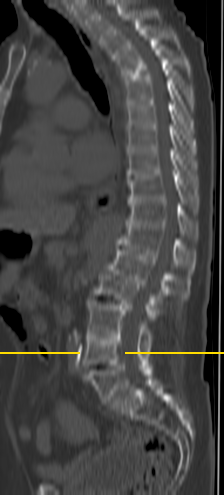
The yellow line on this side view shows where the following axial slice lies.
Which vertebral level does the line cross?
Level: L4.
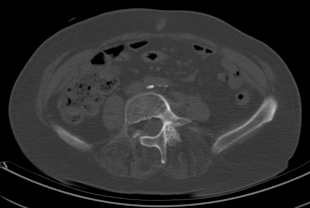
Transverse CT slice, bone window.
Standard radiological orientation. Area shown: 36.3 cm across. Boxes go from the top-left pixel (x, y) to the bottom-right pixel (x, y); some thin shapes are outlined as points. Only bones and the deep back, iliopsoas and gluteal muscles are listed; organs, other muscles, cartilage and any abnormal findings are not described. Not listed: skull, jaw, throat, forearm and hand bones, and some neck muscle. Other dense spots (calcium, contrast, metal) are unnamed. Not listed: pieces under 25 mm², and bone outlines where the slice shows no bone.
On this slice:
L4 vertebra: (112, 92) to (189, 162)
Left ilium: outline (270, 96) (276, 101) (276, 108) (269, 121) (219, 152) (213, 151) (213, 145) (220, 136) (244, 124)
Right ilium: outline (54, 126) (60, 127) (88, 145) (89, 148) (78, 148) (67, 142) (58, 134)
Left deep back muscles: (169, 143) to (208, 178)
Right deep back muscles: (98, 145) to (157, 177)
Left psoas: (182, 95) to (207, 120)
Right psoas: (103, 96) to (123, 129)